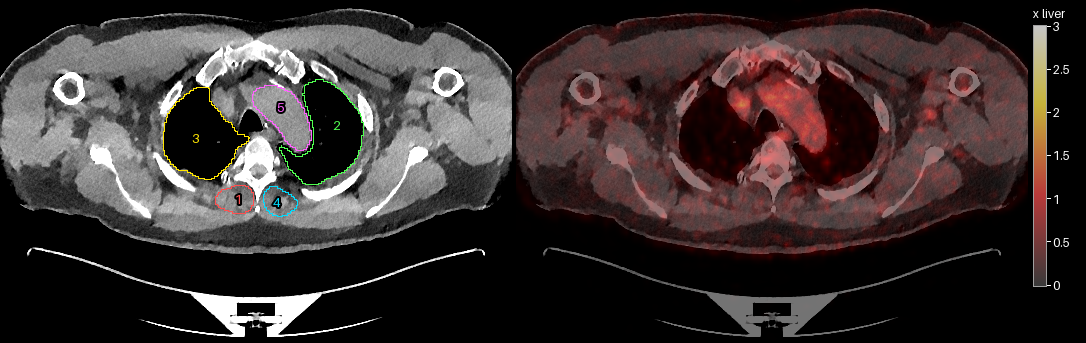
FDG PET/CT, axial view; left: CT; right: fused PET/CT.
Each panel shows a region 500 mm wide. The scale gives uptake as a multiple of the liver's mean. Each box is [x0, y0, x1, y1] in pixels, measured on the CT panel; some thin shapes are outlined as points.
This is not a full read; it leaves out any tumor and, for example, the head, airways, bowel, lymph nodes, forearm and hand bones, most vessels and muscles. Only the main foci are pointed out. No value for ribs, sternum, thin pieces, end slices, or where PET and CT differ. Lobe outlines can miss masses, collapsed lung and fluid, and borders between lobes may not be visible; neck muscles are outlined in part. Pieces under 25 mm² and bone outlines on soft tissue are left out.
Thoracic level.
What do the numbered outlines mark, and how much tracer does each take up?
1: right deep back muscles, mean uptake 0.3 times the liver's
2: left upper lobe, mean uptake 0.2 times the liver's
3: right upper lobe, mean uptake 0.2 times the liver's
4: left deep back muscles, mean uptake 0.3 times the liver's
5: aorta, mean uptake 0.8 times the liver's
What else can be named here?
Left humerus: [433, 65, 463, 95]; mean uptake 0.4 times the liver's
Right humerus: [53, 71, 83, 104]; mean uptake 0.3 times the liver's
Left scapula: outline 414,147 424,148 427,151 426,158 409,168 397,192 383,207 368,215 371,208 380,205 396,189 404,176 408,157; mean uptake 0.3 times the liver's
Right scapula: outline 92,147 105,147 108,150 115,175 123,189 130,199 148,210 148,216 130,204 111,170 93,163 90,156; mean uptake 0.3 times the liver's
Sternum: [225, 40, 286, 70]
Vertebra: [237, 140, 274, 202]; mean uptake 0.7 times the liver's
Right ribs: [196, 49, 226, 86] and [161, 79, 182, 110] and outline 154,152 190,188 181,187 167,179 155,159 and [220, 155, 242, 180]
Left ribs: [281, 51, 309, 82] and [309, 60, 336, 79] and [357, 92, 373, 128] and [275, 157, 280, 165] and outline 358,169 359,175 347,188 328,198 308,198 300,191 300,186 309,191 332,188 353,176